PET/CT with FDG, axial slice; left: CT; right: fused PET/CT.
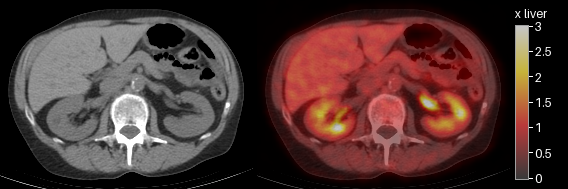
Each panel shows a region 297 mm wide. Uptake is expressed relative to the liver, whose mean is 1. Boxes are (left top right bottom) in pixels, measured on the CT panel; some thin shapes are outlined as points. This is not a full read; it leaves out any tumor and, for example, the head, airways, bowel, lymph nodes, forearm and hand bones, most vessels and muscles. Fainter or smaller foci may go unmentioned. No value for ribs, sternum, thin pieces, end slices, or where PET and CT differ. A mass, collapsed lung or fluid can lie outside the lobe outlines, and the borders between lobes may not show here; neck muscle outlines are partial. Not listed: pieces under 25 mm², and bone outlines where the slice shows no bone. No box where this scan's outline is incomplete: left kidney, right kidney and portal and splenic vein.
Abdomen.
Liver, (29 24 148 111), mean uptake on this slice 1.0 times the whole liver's mean. Pancreas, (113 51 159 76), mean uptake 0.9 times the liver's. Stomach, (142 23 185 50), mean uptake 0.4 times the liver's. Aorta: (130 75 144 90). The inferior vena cava is at (100 78 120 92), mean uptake 0.8 times the liver's. Left deep back muscles (134 143 191 170): mean uptake 0.6 times the liver's. Right deep back muscles, (65 145 125 170), mean uptake 0.6 times the liver's. Left psoas at (150 110 157 132). Right psoas: (100 112 107 132). The vertebra is at outline 127,95 141,98 146,105 146,134 165,142 135,142 131,147 129,164 125,143 116,139 110,142 96,140 115,132 112,105, mean uptake 0.9 times the liver's. Right ribs at (25 109 33 123) and (53 138 62 142).
On PET there is increased uptake at (164 97 179 108) and (197 103 207 118), in or next to the left kidney (highest among them: peak over 3 x liver, where the scale ends). On PET there is increased uptake at (60 111 65 116) and (73 120 87 132), in or next to the right kidney (brightest of these: peak over 3 x liver, where the scale ends).